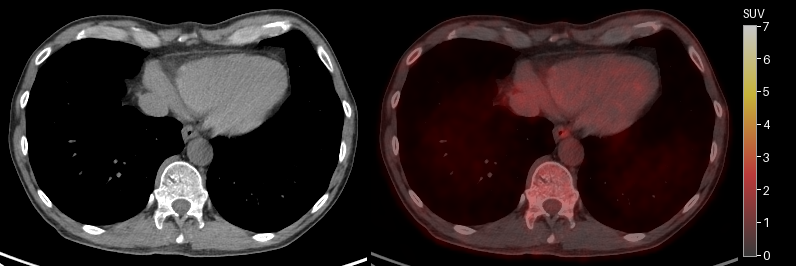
[18F]FDG PET/CT, transverse slice; CT on the left, PET fused with CT on the right.
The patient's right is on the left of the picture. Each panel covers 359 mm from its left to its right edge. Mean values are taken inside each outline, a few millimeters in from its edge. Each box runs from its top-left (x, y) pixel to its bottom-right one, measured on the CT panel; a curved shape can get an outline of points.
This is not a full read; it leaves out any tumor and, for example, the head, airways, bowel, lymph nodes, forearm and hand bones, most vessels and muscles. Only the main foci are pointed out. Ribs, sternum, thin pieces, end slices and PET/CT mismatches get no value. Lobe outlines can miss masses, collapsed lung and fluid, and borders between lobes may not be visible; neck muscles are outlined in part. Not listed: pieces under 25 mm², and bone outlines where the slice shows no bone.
The slice passes through the chest.
[{"structure": "left lower lobe", "location": "(208, 85) to (342, 231)", "uptake": "SUVmean about 0.5"}, {"structure": "right lower lobe", "location": "(26, 60) to (182, 224)", "uptake": "SUVmean about 0.5"}, {"structure": "right middle lobe", "location": "(48, 39) to (145, 78)", "uptake": "SUVmean about 0.2"}, {"structure": "left upper lobe", "location": "(263, 31) to (331, 90)", "uptake": "SUVmean about 0.2"}, {"structure": "myocardium", "location": "outline (265, 59) (277, 61) (287, 69) (290, 85) (285, 97) (256, 129) (242, 135) (220, 132) (211, 124) (209, 110) (244, 71)", "uptake": "SUVmean about 0.9"}, {"structure": "right atrium", "location": "(159, 84) to (179, 107)"}, {"structure": "left ventricle", "location": "(230, 67) to (282, 117)", "uptake": "SUVmean about 1.1"}, {"structure": "right ventricle", "location": "(176, 54) to (264, 111)", "uptake": "SUVmean about 1.0"}, {"structure": "aorta", "location": "(188, 139) to (213, 165)", "uptake": "SUVmean about 0.9"}, {"structure": "inferior vena cava", "location": "(138, 94) to (167, 116)", "uptake": "SUVmean about 1.3"}, {"structure": "left deep back muscles", "location": "(186, 223) to (245, 247)", "uptake": "SUVmean about 0.4"}, {"structure": "right deep back muscles", "location": "(115, 220) to (175, 243)", "uptake": "SUVmean about 0.4"}, {"structure": "vertebrae (parts of two levels)", "location": "(155, 162) to (207, 228) and (177, 235) to (182, 242)", "uptake": "SUVmean about 1.5"}, {"structure": "right ribs", "location": "(36, 48) to (49, 64) and (20, 92) to (28, 108) and (22, 137) to (27, 154) and (38, 191) to (50, 206) and (83, 226) to (103, 233)"}, {"structure": "left ribs", "location": "(319, 48) to (332, 71) and (343, 102) to (350, 116) and (339, 143) to (345, 161) and (312, 196) to (326, 212) and (253, 234) to (272, 240)"}]